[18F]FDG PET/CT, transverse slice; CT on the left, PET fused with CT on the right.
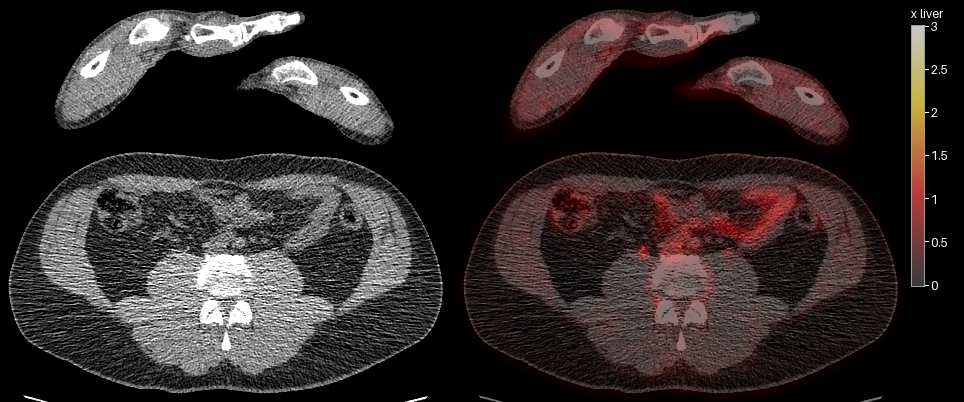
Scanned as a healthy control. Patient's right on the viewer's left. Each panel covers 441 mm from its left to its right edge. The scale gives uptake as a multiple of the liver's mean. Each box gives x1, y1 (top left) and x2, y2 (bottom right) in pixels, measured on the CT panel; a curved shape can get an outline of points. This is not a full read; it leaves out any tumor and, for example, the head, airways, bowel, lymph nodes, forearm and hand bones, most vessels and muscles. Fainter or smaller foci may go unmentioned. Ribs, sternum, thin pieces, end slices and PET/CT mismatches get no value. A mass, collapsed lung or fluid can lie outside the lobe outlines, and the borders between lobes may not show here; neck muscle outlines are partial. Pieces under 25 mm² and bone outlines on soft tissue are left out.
The slice passes through the abdomen.
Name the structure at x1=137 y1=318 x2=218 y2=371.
Right paraspinal muscles, about 0.1 x liver.
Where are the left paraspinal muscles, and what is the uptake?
At x1=234 y1=314 x2=306 y2=370; about 0.1 x liver.
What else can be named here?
Left common iliac artery: x1=233 y1=237 x2=244 y2=248
Right psoas muscle: x1=150 y1=254 x2=197 y2=306; about 0.1 x liver
Right common iliac artery: x1=219 y1=231 x2=233 y2=242
IVC: x1=203 y1=237 x2=225 y2=252
Left psoas muscle: x1=253 y1=252 x2=300 y2=302; about 0.1 x liver
Vertebrae (parts of two levels): x1=198 y1=255 x2=250 y2=285 and x1=211 y1=284 x2=240 y2=294 and x1=199 y1=300 x2=217 y2=322 and x1=236 y1=300 x2=250 y2=322 and x1=205 y1=309 x2=221 y2=323 and x1=230 y1=309 x2=244 y2=322 and x1=222 y1=334 x2=229 y2=350